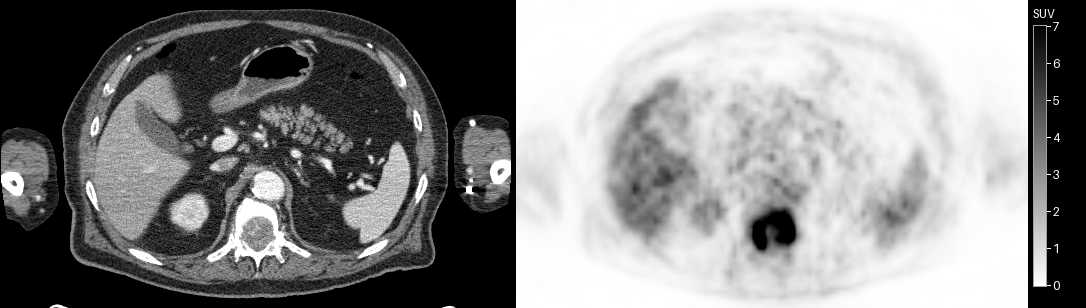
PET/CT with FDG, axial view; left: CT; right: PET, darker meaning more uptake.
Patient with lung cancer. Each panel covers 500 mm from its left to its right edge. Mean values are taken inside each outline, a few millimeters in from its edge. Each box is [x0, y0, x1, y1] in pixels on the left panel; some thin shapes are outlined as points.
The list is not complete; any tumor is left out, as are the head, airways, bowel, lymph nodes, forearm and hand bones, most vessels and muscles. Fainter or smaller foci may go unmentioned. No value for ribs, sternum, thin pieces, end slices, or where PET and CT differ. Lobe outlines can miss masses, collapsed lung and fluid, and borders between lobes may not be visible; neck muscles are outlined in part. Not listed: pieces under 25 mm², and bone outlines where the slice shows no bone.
Abdominal level.
On this slice:
- Left adrenal gland: [292, 166, 308, 185]
- Gallbladder: [135, 102, 177, 150]; SUVmean 1.9
- Right kidney: [171, 193, 208, 230]; SUVmean 3.0
- Liver: [94, 74, 190, 239]; SUVmean 3.5
- Pancreas: [260, 105, 314, 142] and outline 317,117 321,122 333,125 338,133 342,133 345,140 350,139 350,147 347,150 341,150 339,145 332,145 329,148 331,137 326,135 324,129 318,125
- Spleen: [343, 142, 410, 242]; SUVmean 2.6
- Stomach: [212, 43, 313, 110]; SUVmean 0.5
- Aorta: [252, 171, 283, 199]; SUVmean 3.0
- Inferior vena cava: [209, 157, 237, 172]
- Portal and splenic vein: [212, 133, 237, 152] and [355, 179, 373, 190]; SUVmean 2.0
- Left deep back muscles: [263, 256, 337, 279]; SUVmean 1.1
- Right deep back muscles: [186, 260, 251, 279]; SUVmean 1.2
- Left humerus: [490, 159, 510, 184]; SUVmean 0.9
- Right humerus: [1, 171, 23, 195]; SUVmean 0.9
- Vertebra: [235, 202, 283, 267]; no mean, as the focus overlaps it
- Right ribs: [104, 83, 113, 93] and [91, 116, 97, 135] and [86, 180, 96, 207] and [207, 237, 234, 261] and [129, 248, 159, 264]
- Left ribs: [400, 79, 405, 85] and [414, 109, 420, 128] and [417, 173, 427, 201] and [281, 237, 310, 256] and [360, 240, 387, 256]
A focus of increased uptake lies in the spine, at [235, 208, 279, 250]; peak above SUV 7, the top of the scale.